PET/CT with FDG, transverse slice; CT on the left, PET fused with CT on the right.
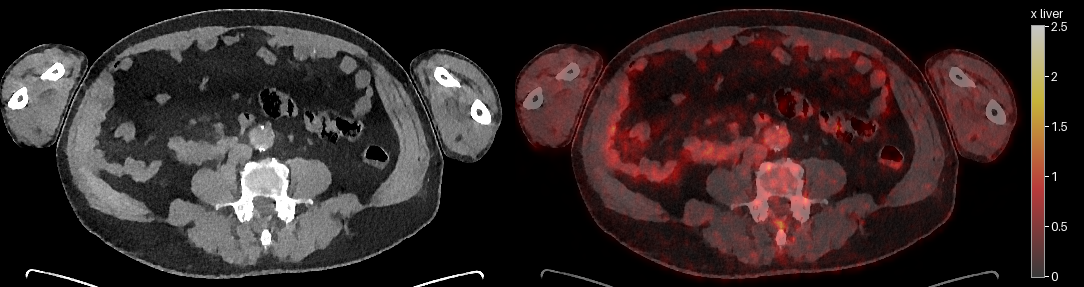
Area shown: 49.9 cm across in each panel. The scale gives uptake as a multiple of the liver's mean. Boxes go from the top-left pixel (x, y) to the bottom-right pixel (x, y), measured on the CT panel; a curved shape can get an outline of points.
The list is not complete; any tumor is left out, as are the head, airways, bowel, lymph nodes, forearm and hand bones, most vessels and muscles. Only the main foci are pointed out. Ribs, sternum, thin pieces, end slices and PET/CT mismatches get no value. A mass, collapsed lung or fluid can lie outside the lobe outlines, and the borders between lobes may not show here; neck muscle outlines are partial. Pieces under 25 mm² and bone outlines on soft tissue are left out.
Abdomen.
Aorta (250, 127) to (274, 151): about 0.8 x liver. IVC (230, 145) to (251, 161): about 0.6 x liver. The left paraspinal muscles are at (274, 208) to (336, 258), about 0.2 x liver. The right paraspinal muscles are at (192, 214) to (259, 261), about 0.2 x liver. Left psoas muscle (289, 159) to (327, 196): about 0.2 x liver. Right psoas muscle (195, 160) to (237, 202): about 0.2 x liver. Vertebrae (parts of two levels), outline (262, 161) (275, 162) (286, 168) (284, 187) (290, 198) (309, 199) (312, 203) (299, 203) (291, 218) (286, 210) (276, 209) (276, 199) (271, 195) (255, 195) (251, 199) (252, 210) (245, 210) (240, 218) (231, 206) (215, 207) (219, 202) (237, 201) (242, 194) (245, 167) and (279, 210) to (284, 218) and (262, 231) to (271, 243), about 0.6 x liver.